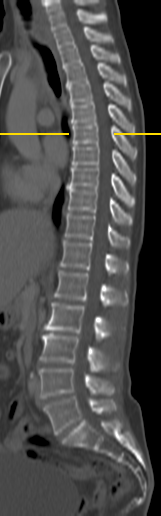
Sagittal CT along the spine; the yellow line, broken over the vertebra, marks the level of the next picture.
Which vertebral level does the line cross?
Level: T7.
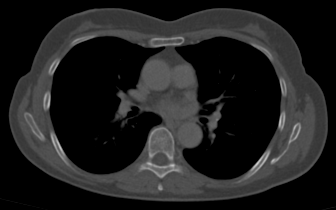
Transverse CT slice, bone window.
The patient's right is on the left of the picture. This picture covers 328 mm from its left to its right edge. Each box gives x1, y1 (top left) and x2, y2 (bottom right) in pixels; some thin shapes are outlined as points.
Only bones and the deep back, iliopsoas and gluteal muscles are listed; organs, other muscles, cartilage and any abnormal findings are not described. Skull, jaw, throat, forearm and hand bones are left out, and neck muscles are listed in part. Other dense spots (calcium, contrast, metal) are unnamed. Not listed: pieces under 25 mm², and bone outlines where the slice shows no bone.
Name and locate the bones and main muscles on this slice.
Anatomy:
T7: x1=133 y1=127 x2=187 y2=177
Left rib 4: x1=249 y1=41 x2=272 y2=61
Left rib 5: x1=279 y1=78 x2=286 y2=95
Left rib 6: x1=278 y1=112 x2=284 y2=131
Left rib 7: x1=238 y1=150 x2=269 y2=182
Right rib 4: x1=70 y1=36 x2=92 y2=46
Right rib 5: x1=48 y1=59 x2=58 y2=74
Right rib 6: x1=44 y1=92 x2=49 y2=111
Right rib 7: x1=51 y1=132 x2=72 y2=168
Sternum: x1=151 y1=37 x2=183 y2=46
Left scapula: x1=271 y1=123 x2=300 y2=163
Right scapula: x1=24 y1=113 x2=44 y2=140
Left paraspinal muscles: x1=165 y1=175 x2=200 y2=191
Right paraspinal muscles: x1=124 y1=172 x2=157 y2=189